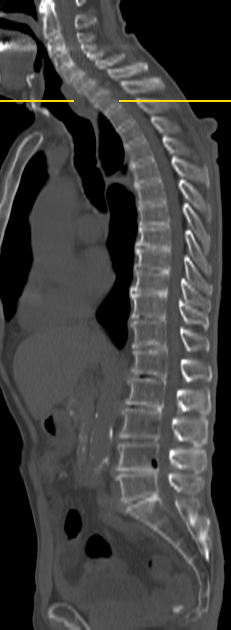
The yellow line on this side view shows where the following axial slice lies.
The slice is at T1.
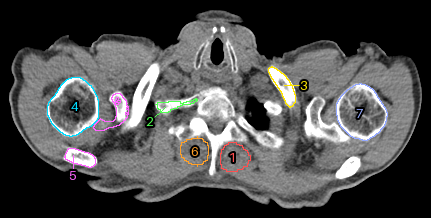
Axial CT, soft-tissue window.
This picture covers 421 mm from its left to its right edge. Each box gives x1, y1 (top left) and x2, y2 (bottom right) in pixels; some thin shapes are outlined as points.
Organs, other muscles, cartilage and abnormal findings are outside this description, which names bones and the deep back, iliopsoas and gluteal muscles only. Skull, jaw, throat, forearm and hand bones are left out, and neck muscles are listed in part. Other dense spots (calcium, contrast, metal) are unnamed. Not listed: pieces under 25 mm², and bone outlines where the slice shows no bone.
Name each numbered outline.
1: left deep back muscles
2: right 1st rib
3: left clavicle
4: right humerus
5: right scapula
6: right deep back muscles
7: left humerus
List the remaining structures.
Part of C7: x1=201 y1=87 x2=225 y2=95
T1 vertebra: x1=197 y1=95 x2=234 y2=117
Part of T2: outline 195,118 203,121 209,135 220,135 229,122 234,122 247,136 247,141 226,140 217,147 213,174 209,172 212,145 206,132 201,131 185,140 177,137 178,130 190,125
Left 1st rib: x1=264 y1=102 x2=280 y2=114
Left 2nd rib: outline 237,116 241,117 252,130 271,133 282,141 277,146 261,143 253,133 239,124
Right 2nd rib: x1=169 y1=126 x2=180 y2=132
Right clavicle: outline 155,63 158,63 159,70 144,111 135,125 122,130 120,125 128,117 137,88
Left scapula: x1=303 y1=100 x2=351 y2=142 and x1=337 y1=157 x2=360 y2=178